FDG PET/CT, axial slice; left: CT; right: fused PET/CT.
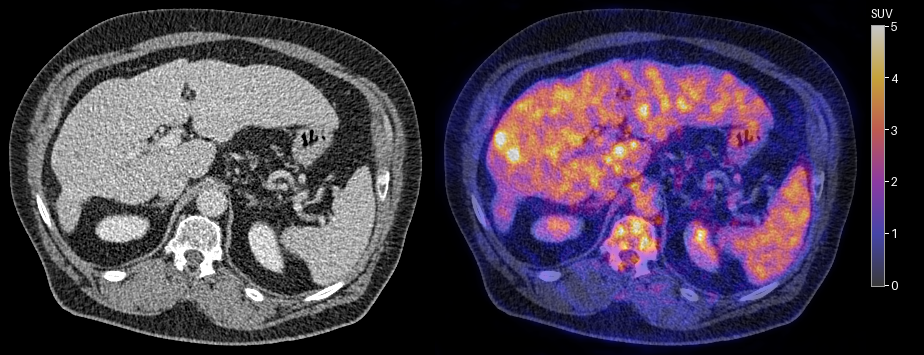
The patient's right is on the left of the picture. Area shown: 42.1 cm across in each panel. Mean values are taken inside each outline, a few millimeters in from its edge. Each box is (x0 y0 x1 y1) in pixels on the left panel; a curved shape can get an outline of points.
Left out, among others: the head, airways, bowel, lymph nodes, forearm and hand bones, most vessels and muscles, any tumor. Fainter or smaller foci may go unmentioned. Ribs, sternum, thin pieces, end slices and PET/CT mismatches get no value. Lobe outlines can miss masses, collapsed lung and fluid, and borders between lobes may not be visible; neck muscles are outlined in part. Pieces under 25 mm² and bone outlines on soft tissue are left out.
The slice passes through the abdomen.
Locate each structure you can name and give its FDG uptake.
Outlined structures:
Left adrenal gland: (244 191 263 206)
Right adrenal gland: (151 201 171 212)
Left kidney: (248 222 283 270); SUVmean about 2.4
Right kidney: (95 214 150 241); SUVmean about 2.3
Liver: (51 57 337 232); SUVmean about 2.8 away from the focus
Spleen: (283 165 374 284); SUVmean about 2.8
Stomach: (292 124 331 166); SUVmean about 2.2
Aorta: (197 188 227 215); SUVmean about 2.6
Inferior vena cava: (158 174 187 200); SUVmean about 2.2
Portal and splenic vein: outline 174,130 179,131 180,136 180,143 176,146 153,149 141,147 137,155 127,157 135,147 140,145 150,147 158,139 and (294 198 324 221); SUVmean about 2.2
Left deep back muscles: (197 278 265 326); SUVmean about 1.0
Right deep back muscles: (103 265 183 310); SUVmean about 0.6
Vertebrae (parts of two levels): (171 216 220 272) and (201 270 210 275); SUVmean about 3.4
Right ribs: (37 194 50 223) and (104 271 126 280)
Left ribs: (378 173 388 197) and (306 282 344 300) and (245 288 263 300)
Increased uptake in or close to the left kidney lies at (263 230 268 241); peak over SUV 5, where the scale ends.
There is a focus of increased uptake in the liver (peak over SUV 5, where the scale ends), at (60 131 72 149).